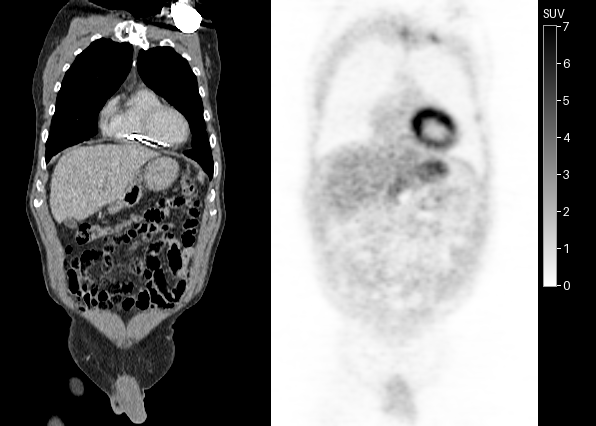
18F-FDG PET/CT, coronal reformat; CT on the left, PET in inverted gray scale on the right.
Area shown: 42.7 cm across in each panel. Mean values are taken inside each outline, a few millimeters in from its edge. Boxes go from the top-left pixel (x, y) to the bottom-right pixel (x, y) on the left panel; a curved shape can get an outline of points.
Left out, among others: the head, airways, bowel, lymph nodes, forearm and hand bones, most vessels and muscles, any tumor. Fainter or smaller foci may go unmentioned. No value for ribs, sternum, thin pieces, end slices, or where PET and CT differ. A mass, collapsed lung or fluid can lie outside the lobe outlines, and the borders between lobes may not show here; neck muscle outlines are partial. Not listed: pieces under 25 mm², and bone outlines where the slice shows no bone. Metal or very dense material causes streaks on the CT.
The plane lies in the front part of the trunk.
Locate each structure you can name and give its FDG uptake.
Gallbladder: (64, 218) to (75, 228). Liver, (49, 145) to (157, 222), SUVmean 2.2. Left lower lobe, (184, 146) to (212, 177), SUVmean 0.3, well below the liver. Right lower lobe at outline (70, 139) (85, 140) (65, 145) (53, 153) (49, 159) (45, 159) (46, 146) (55, 145) (62, 141) (69, 141). The right middle lobe is at (46, 92) to (108, 145), SUVmean 0.3, well below the liver. The left upper lobe is at (137, 47) to (209, 147), SUVmean 0.3, well below the liver. Right upper lobe, (58, 39) to (131, 95), SUVmean 0.3, well below the liver. The stomach is at outline (161, 156) (168, 156) (176, 161) (177, 174) (174, 181) (166, 189) (154, 190) (146, 187) (142, 179) (139, 200) (129, 207) (121, 207) (118, 211) (109, 213) (108, 206) (116, 202) (131, 180) (141, 172) (148, 161), SUVmean 2.9, above the liver. The myocardium is at outline (161, 103) (174, 107) (184, 114) (188, 120) (190, 136) (184, 144) (158, 144) (145, 134) (145, 114), SUVmean 5.3, well above the liver. Right atrium, (100, 98) to (117, 136), SUVmean 1.4, below the liver. Left ventricle, (155, 111) to (185, 142), SUVmean 3.8, above the liver. Right ventricle, (114, 90) to (160, 145), SUVmean 1.8, below the liver. The portal and splenic vein is at (97, 180) to (102, 187). Sternum: (116, 21) to (147, 48). The right ribs are at (91, 36) to (100, 40) and (74, 49) to (80, 55) and (62, 64) to (68, 70) and (54, 83) to (59, 91) and (49, 105) to (54, 113) and (42, 129) to (47, 142) and (41, 158) to (45, 168) and (36, 180) to (40, 189) and (34, 199) to (36, 205). The left ribs are at (161, 39) to (173, 46) and (182, 54) to (190, 59) and (192, 68) to (199, 74) and (199, 86) to (204, 97) and (203, 111) to (209, 121) and (210, 135) to (215, 145) and (213, 161) to (217, 175) and (211, 190) to (214, 198).